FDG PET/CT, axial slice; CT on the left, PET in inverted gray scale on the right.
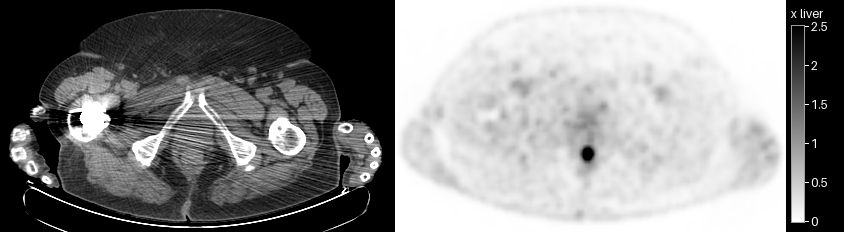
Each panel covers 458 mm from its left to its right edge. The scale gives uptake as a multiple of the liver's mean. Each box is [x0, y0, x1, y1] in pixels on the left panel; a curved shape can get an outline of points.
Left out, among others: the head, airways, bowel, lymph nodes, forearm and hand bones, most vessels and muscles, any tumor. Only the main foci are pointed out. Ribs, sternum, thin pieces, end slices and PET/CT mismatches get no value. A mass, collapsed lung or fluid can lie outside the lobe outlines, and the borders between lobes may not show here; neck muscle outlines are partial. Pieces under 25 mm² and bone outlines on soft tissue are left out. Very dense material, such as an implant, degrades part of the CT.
The slice passes through the pelvis.
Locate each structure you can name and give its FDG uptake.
| Structure | Location | Uptake |
|---|---|---|
| left gluteus maximus | [210, 162, 305, 203] | mean uptake 0.3 times the liver's |
| right gluteus maximus | [84, 148, 169, 202] | mean uptake 0.3 times the liver's |
| left iliopsoas | [270, 105, 285, 119] | - |
| left ischium and pubic bone | outline 199,89 202,89 205,101 217,114 216,121 223,124 232,135 255,146 249,161 251,170 245,170 237,164 229,143 199,106 | mean uptake 0.5 times the liver's |
| right hip bone | [132, 126, 169, 166] | mean uptake 0.5 times the liver's |
| right pubic bone | outline 188,91 193,97 192,103 174,121 171,118 172,113 182,104 | - |
| left femur | [268, 117, 305, 155] | mean uptake 0.3 times the liver's |
| right femur | [69, 104, 107, 141] | mean uptake 0.4 times the liver's |
There is also increased uptake at [187, 147, 198, 160] (peak above 2.5 times the liver's mean, the top of the scale), outside the named organs.